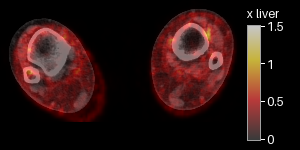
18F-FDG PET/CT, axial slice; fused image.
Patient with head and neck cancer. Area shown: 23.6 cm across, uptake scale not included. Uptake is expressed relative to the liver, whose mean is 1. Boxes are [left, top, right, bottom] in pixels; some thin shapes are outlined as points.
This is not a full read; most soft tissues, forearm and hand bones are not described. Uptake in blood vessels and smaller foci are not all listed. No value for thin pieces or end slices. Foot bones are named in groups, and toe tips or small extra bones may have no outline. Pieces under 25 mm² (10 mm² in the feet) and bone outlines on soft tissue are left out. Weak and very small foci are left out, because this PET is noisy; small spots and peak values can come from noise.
Lower legs.
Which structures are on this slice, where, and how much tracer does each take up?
| Structure | Location | Uptake |
|---|---|---|
| left fibula | [208, 52, 222, 69] | - |
| right fibula | [23, 65, 39, 83] | mean uptake 0.5 times the liver's |
| left tibia | [171, 23, 208, 61] | mean uptake 0.1 times the liver's |
| right tibia | [27, 28, 70, 76] | mean uptake 0.1 times the liver's |